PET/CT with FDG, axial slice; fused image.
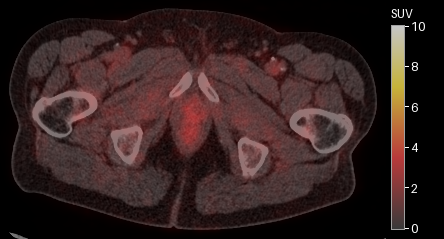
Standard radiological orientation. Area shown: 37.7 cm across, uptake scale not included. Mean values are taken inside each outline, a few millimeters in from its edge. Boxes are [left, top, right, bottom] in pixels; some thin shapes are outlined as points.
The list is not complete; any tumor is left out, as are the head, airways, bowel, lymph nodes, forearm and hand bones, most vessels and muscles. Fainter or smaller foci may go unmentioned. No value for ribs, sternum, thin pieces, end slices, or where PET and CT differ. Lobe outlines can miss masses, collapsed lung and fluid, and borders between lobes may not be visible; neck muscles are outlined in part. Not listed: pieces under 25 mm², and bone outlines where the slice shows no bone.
Pelvic level.
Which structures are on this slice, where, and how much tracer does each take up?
Left gluteus maximus, [198, 162, 332, 212], SUVmean about 0.6. The right gluteus maximus is at [38, 139, 165, 204], SUVmean about 0.5. Left iliopsoas, [284, 80, 309, 104], SUVmean about 0.8. Right iliopsoas [76, 60, 105, 87]: SUVmean about 0.8. Left ischium [238, 137, 268, 176]: SUVmean about 1.1. Left pubic bone at [198, 71, 219, 104]. The right ischium is at [110, 125, 142, 164], SUVmean about 1.1. Right pubic body at [169, 71, 191, 98]. Left femur, [289, 108, 352, 153], SUVmean about 0.6. Right femur, [32, 91, 97, 137], SUVmean about 0.7.